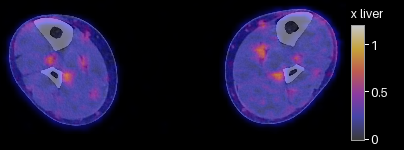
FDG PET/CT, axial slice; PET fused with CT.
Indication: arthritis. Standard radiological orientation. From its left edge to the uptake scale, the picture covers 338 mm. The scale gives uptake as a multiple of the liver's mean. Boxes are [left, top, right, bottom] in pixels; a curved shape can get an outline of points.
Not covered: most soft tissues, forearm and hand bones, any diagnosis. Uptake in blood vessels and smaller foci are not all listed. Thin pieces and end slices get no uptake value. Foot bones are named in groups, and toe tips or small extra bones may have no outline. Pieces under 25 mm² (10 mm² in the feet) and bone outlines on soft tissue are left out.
The slice passes through the lower legs.
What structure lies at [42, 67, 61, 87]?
Right fibula.
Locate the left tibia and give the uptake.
At [276, 10, 311, 46]; about 0.1 x liver.
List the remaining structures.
Left fibula: [283, 64, 304, 83]; about 0.1 x liver
Right tibia: [34, 16, 73, 50]; about 0.1 x liver